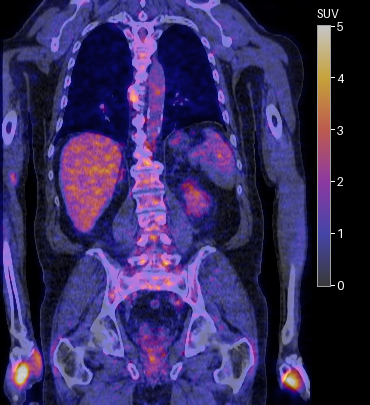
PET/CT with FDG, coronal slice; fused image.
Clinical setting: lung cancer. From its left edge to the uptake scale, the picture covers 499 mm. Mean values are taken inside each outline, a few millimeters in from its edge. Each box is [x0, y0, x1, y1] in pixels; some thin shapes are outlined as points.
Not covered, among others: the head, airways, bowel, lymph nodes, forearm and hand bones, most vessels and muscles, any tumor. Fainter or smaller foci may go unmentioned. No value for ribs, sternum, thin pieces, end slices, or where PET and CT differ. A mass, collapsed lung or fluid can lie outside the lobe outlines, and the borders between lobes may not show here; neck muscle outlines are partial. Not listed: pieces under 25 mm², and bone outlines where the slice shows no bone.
The plane lies in the back part of the trunk.
Anatomy and uptake:
Right adrenal: [118, 176, 121, 185]
Left kidney: [183, 189, 208, 213]; mean SUV 2.3
Liver: [58, 133, 120, 231]; mean SUV 2.5
Lower lobe of the left lung: [160, 60, 224, 138]; mean SUV 0.7
Lower lobe of the right lung: [55, 69, 131, 145]; mean SUV 0.6
Upper lobe of the left lung: [157, 26, 211, 78]; mean SUV 0.5
Upper lobe of the right lung: [69, 22, 131, 91]; mean SUV 0.5
Spleen: [188, 129, 234, 188]; mean SUV 1.4
Stomach with its contents: [168, 133, 189, 151]; mean SUV 1.6
Aorta: [147, 58, 164, 138]; mean SUV 1.7
Left paraspinal muscles: [146, 0, 165, 18]; mean SUV 0.9
Right paraspinal muscles: [119, 0, 139, 18]; mean SUV 0.9
Left gluteus medius: [200, 255, 251, 333]; mean SUV 0.8
Right gluteus medius: [55, 255, 99, 338]; mean SUV 0.8
Left gluteus minimus: outline 207,300 210,300 215,306 221,320 231,330 231,335 225,335 216,325; mean SUV 1.2
Right gluteus minimus: outline 97,294 101,294 101,301 92,323 81,335 68,338 69,334 75,332 84,320; mean SUV 0.9
Left psoas muscle: [166, 189, 190, 246]; mean SUV 0.9
Right psoas muscle: [113, 193, 133, 243]; mean SUV 0.8
Left iliac bone and acetabulum: [185, 246, 215, 357]; mean SUV 1.2
Left ischiopubic ramus and ischium: [169, 362, 181, 380]; mean SUV 1.0
Right iliac bone and acetabulum: [86, 247, 123, 355]; mean SUV 1.0
Right ischiopubic ramus and ischium: [127, 364, 138, 378]; mean SUV 1.4
Sacrum: [118, 270, 187, 299]; mean SUV 1.8
Left femur: [205, 334, 253, 393]; mean SUV 0.6
Right femur: [53, 332, 104, 387]; mean SUV 0.5
Left humerus: [266, 105, 281, 138]; mean SUV 0.9
Right humerus: [2, 111, 15, 145]; mean SUV 1.1
Left scapula: outline 186,0 193,4 206,4 208,0 218,0 217,5 210,9 210,14 213,20 218,22 221,33 230,37 229,46 223,46 219,26 211,20 209,15 201,8 188,5; mean SUV 1.2
Right scapula: outline 72,0 88,1 85,1 78,7 75,16 72,20 65,22 63,27 61,28 61,33 59,34 56,51 52,51 52,37 56,37 60,33 60,28 63,22 69,19 76,10 76,4 72,3; mean SUV 1.3
Vertebrae (parts of 16 levels): [141, 0, 144, 6] and [139, 11, 146, 20] and [122, 13, 163, 29] and [132, 30, 153, 48] and [132, 49, 153, 63] and [132, 64, 147, 76] and [136, 77, 145, 81] and [137, 86, 142, 89] and [139, 92, 142, 95] and [137, 101, 142, 104] and [136, 133, 143, 136] and [135, 139, 142, 143] and [135, 146, 148, 153] and [132, 154, 160, 170] and [131, 172, 162, 186] and [133, 191, 165, 207] and [138, 212, 165, 230] and [136, 234, 147, 245] and [160, 234, 170, 243] and [129, 253, 164, 269] and [160, 253, 179, 263]; mean SUV 2.0
Right ribs: [108, 13, 121, 21] and [82, 22, 96, 35] and [124, 30, 131, 38] and [72, 41, 79, 51] and [129, 43, 131, 48] and [68, 58, 73, 68] and [65, 77, 69, 85] and [61, 96, 67, 108] and [56, 118, 62, 132] and [48, 146, 52, 156] and [49, 171, 51, 179] and [54, 195, 58, 205]
Left ribs: outline 166,15 167,17 180,17 181,19 182,17 183,19 187,19 196,26 196,29 187,23 181,23 180,21 163,21 and [155, 30, 160, 38] and [202, 37, 209, 48] and [208, 54, 213, 63] and [213, 71, 217, 81] and [218, 92, 223, 102] and [222, 111, 228, 123] and [230, 135, 235, 145] and [237, 161, 241, 170] and [237, 186, 240, 192]
There is a focus of increased uptake in or next to an elbow, forearm or hand (peak above the display maximum of SUV 5), at [16, 366, 26, 383]. A focus of increased uptake lies in or next to an elbow, forearm or hand, at [284, 375, 296, 387]; peak above the display maximum of SUV 5.